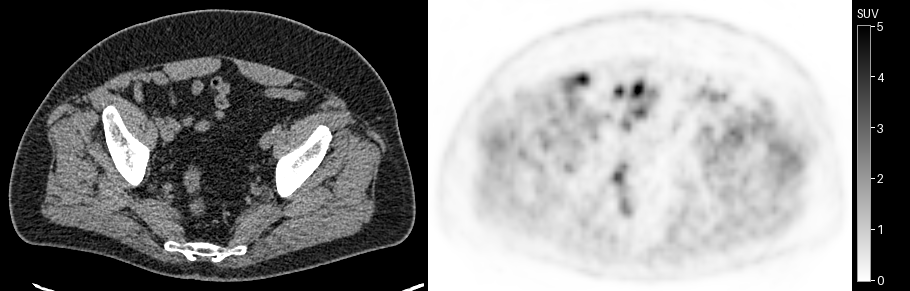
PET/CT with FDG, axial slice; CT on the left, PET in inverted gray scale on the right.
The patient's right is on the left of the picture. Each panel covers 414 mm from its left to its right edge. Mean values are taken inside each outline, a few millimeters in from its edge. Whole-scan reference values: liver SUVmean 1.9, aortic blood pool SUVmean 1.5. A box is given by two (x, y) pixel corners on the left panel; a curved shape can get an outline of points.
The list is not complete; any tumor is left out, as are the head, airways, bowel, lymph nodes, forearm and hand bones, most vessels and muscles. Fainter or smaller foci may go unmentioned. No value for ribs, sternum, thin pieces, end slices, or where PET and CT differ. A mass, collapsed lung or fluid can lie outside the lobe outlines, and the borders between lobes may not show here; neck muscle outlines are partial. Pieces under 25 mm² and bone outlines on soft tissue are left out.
The slice passes through the pelvis.
The left iliac artery is at (272, 123)-(281, 133). Right iliac artery: (155, 117)-(164, 126). The left iliac vein is at (260, 130)-(273, 148). Right iliac vein at (160, 124)-(173, 140). Left gluteus maximus, (248, 207)-(367, 262), SUVmean 0.9. The right gluteus maximus is at outline (55, 180) (75, 194) (133, 218) (156, 238) (162, 253) (151, 256) (125, 240) (52, 219) (45, 206) (49, 187), SUVmean 0.8. The left gluteus medius is at (292, 146)-(376, 213), SUVmean 1.3. Right gluteus medius (51, 123)-(99, 194) and (114, 198)-(122, 203): SUVmean 1.3. Left gluteus minimus outline (343, 137) (356, 141) (358, 148) (345, 155) (333, 174) (318, 185) (306, 188) (306, 183) (331, 153) (334, 141): SUVmean 1.3. The right gluteus minimus is at outline (83, 114) (93, 115) (100, 142) (113, 161) (119, 180) (108, 176) (86, 148) (78, 126) (78, 118), SUVmean 1.2. The left iliopsoas is at (272, 110)-(344, 154), SUVmean 1.5. The right iliopsoas is at (94, 94)-(156, 143), SUVmean 1.3. The left ilium is at (277, 126)-(331, 196), SUVmean 1.2. Right ilium (103, 107)-(148, 185): SUVmean 1.1. Sacrum, (165, 241)-(245, 262), SUVmean 0.6.
Further areas of uptake in the abdomen or pelvis: (206, 85)-(213, 94); peak above SUV 5, the top of the scale.